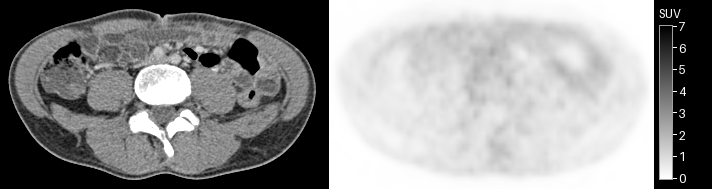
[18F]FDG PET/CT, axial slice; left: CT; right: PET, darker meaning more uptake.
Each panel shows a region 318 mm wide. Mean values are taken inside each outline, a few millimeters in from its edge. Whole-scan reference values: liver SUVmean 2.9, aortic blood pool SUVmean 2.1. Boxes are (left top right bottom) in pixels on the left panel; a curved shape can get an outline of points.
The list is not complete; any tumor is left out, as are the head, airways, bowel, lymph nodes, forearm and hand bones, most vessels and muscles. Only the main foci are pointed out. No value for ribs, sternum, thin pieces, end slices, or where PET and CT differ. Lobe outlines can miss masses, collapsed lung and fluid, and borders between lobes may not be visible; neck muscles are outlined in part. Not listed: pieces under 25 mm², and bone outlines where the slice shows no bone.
Abdomen.
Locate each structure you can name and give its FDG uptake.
The left common iliac artery is at (171 54 180 63). Right common iliac artery: (152 48 163 57). The left common iliac vein is at (158 57 168 62). Left deep back muscles (175 124 237 170): SUVmean about 0.8. Right deep back muscles, (87 123 160 171), SUVmean about 0.8. The left psoas is at (192 68 234 112), SUVmean about 0.9. The right psoas is at (88 70 132 109), SUVmean about 0.8. Vertebrae (parts of two levels) (135 64 190 103) and (181 111 199 123) and (129 112 146 122) and (131 118 159 136) and (167 118 193 136) and (164 140 173 154): SUVmean about 1.5.